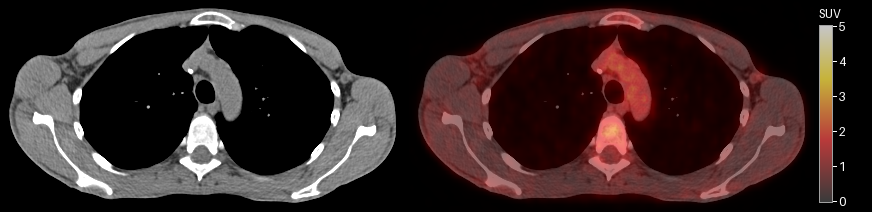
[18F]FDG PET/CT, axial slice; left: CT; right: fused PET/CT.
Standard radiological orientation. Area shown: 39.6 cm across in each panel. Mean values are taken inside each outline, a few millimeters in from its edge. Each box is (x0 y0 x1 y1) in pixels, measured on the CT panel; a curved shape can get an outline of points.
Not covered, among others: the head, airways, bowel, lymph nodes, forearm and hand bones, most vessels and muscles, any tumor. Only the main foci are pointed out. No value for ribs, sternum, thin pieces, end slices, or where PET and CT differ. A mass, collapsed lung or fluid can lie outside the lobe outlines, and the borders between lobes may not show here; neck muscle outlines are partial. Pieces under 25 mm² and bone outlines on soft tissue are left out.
Thoracic level.
Left lower lobe, (219 132 296 173), SUVmean 0.4. Left upper lobe (210 26 332 164): SUVmean 0.4. Right upper lobe, (80 28 206 168), SUVmean 0.4. The aorta is at (213 71 241 117), SUVmean 1.8. Left deep back muscles (205 169 238 190): SUVmean 0.8. The right deep back muscles are at (159 166 195 187), SUVmean 0.6. Left scapula at outline 372,125 375,127 374,133 362,135 355,141 345,160 319,182 318,193 292,196 294,192 327,173 344,157 360,126. Right scapula, outline 35,112 51,117 54,135 65,155 81,171 108,185 110,193 96,184 80,185 76,182 77,174 59,151 51,130 43,123 34,122, SUVmean 0.8. Sternum at (190 12 233 28). Vertebra (188 117 216 154) and outline 185,157 189,157 197,165 206,165 211,160 218,160 219,164 203,173 199,179 195,171 180,162 180,158: SUVmean 2.0. The right ribs are at (110 35 132 53) and (73 89 81 103) and (74 123 82 139) and (94 154 124 174). Left ribs at (289 36 306 53) and (331 81 339 96) and (331 111 338 125) and (219 141 223 149) and (307 145 323 164).